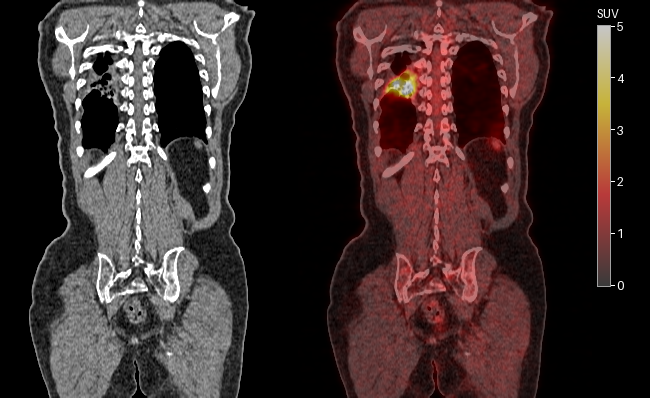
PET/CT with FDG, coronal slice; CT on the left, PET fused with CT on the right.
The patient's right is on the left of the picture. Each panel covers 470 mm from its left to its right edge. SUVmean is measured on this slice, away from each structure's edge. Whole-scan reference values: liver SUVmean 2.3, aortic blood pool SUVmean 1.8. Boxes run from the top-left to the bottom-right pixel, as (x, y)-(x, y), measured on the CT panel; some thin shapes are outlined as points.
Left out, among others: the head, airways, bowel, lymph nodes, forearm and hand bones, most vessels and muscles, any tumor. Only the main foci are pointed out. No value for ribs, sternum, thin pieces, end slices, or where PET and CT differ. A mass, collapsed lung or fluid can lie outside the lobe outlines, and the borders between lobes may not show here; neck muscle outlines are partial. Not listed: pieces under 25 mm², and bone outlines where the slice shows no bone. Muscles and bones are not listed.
The plane lies in the back part of the trunk.
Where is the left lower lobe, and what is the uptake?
At (154, 41)-(205, 145); SUVmean about 0.5, well below the liver.
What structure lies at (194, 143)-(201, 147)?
Spleen.
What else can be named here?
Right lower lobe: (81, 94)-(116, 147); SUVmean about 0.7, well below the liver
Right upper lobe: (93, 56)-(110, 72)
There is a focus of increased uptake in the chest, right of the midline (peak over SUV 5, where the scale ends), at (89, 75)-(116, 97).